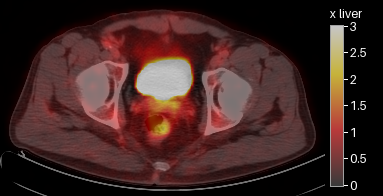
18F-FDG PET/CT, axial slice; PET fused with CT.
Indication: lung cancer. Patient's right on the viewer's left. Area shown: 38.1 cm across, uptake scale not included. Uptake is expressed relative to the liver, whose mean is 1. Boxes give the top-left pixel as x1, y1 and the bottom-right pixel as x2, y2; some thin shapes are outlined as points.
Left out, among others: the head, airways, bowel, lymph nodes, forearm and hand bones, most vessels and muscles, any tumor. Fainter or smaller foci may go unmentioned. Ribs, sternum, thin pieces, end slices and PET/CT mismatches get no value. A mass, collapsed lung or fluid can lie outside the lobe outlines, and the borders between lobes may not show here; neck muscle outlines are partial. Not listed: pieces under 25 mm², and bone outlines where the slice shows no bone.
The slice passes through the pelvis.
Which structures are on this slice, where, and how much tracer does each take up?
Bladder x1=136 y1=67 x2=186 y2=98: peak above the display maximum of 3 x liver. The left external iliac or femoral artery is at x1=219 y1=50 x2=228 y2=58. The right external iliac or femoral artery is at x1=103 y1=42 x2=110 y2=49. Left external iliac or femoral vein at x1=210 y1=56 x2=220 y2=67. Right external iliac or femoral vein: x1=110 y1=48 x2=119 y2=59. Left gluteus maximus x1=180 y1=126 x2=302 y2=173: about 0.3 x liver. The right gluteus maximus is at outline 33,114 48,125 68,132 89,134 130,153 138,160 139,168 134,171 113,168 26,141 21,130, about 0.3 x liver. Left gluteus medius x1=264 y1=76 x2=293 y2=132: about 0.3 x liver. Right gluteus medius x1=33 y1=63 x2=58 y2=122: about 0.4 x liver. Left gluteus minimus, x1=252 y1=72 x2=274 y2=121, about 0.2 x liver. Right gluteus minimus, x1=56 y1=79 x2=78 y2=112, about 0.3 x liver. Left iliopsoas muscle, x1=221 y1=48 x2=260 y2=70, about 0.3 x liver. Right iliopsoas muscle, x1=71 y1=39 x2=107 y2=61, about 0.3 x liver. Left pelvic bone around the acetabulum, x1=203 y1=68 x2=242 y2=134, about 0.5 x liver. Right pelvic bone around the acetabulum, x1=82 y1=61 x2=126 y2=128, about 0.5 x liver. Coccyx or lowest sacrum: x1=155 y1=162 x2=168 y2=170. Left femur, x1=219 y1=79 x2=251 y2=112, about 0.1 x liver. Right femur x1=75 y1=70 x2=108 y2=103: about 0.2 x liver.